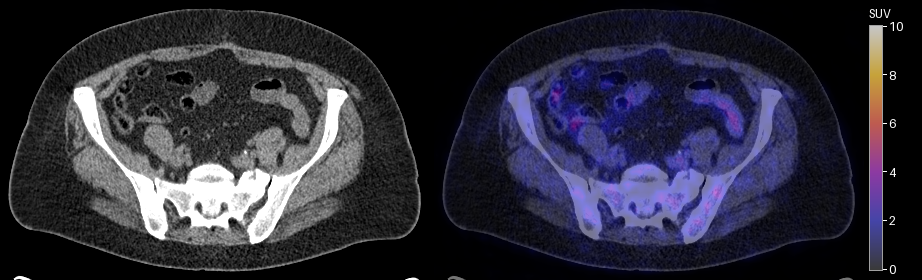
PET/CT with FDG, axial view; CT on the left, PET fused with CT on the right.
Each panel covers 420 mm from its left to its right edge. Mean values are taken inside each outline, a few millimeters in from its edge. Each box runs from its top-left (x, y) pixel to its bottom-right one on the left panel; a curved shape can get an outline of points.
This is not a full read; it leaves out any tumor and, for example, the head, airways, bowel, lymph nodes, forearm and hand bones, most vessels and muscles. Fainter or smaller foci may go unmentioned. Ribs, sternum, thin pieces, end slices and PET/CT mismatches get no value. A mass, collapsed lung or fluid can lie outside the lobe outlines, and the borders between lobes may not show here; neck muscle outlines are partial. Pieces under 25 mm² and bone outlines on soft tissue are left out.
Pelvis.
[{"structure": "right iliac artery", "location": "(175, 145) to (185, 153)"}, {"structure": "left iliac vein", "location": "(232, 155) to (256, 168)"}, {"structure": "right iliac vein", "location": "(171, 154) to (183, 165)"}, {"structure": "left deep back muscles", "location": "(214, 228) to (243, 245)", "uptake": "SUVmean 1.0"}, {"structure": "right deep back muscles", "location": "(172, 223) to (205, 244)", "uptake": "SUVmean 0.9"}, {"structure": "left gluteus maximus", "location": "(278, 199) to (337, 235)", "uptake": "SUVmean 0.9"}, {"structure": "right gluteus maximus", "location": "(87, 195) to (139, 228)", "uptake": "SUVmean 0.5"}, {"structure": "left gluteus medius", "location": "outline (349, 112) (359, 123) (362, 145) (353, 178) (307, 204) (287, 207) (304, 175) (327, 159) (340, 144) (344, 119)", "uptake": "SUVmean 1.1"}, {"structure": "right gluteus medius", "location": "(72, 129) to (137, 207)", "uptake": "SUVmean 1.1"}, {"structure": "left iliacus", "location": "outline (323, 106) (327, 112) (327, 130) (317, 150) (291, 170) (278, 170) (287, 149) (308, 141)", "uptake": "SUVmean 1.2"}, {"structure": "left psoas", "location": "(255, 128) to (285, 164)", "uptake": "SUVmean 1.2"}, {"structure": "right iliacus", "location": "outline (103, 120) (118, 142) (151, 160) (156, 169) (154, 173) (135, 170) (115, 153) (104, 138)", "uptake": "SUVmean 1.2"}, {"structure": "right psoas", "location": "(144, 125) to (174, 159)", "uptake": "SUVmean 1.3"}, {"structure": "left ilium", "location": "outline (331, 88) (347, 94) (337, 111) (333, 141) (300, 175) (270, 233) (260, 241) (251, 242) (247, 228) (269, 199) (267, 191) (272, 177) (299, 169) (314, 156) (323, 142) (328, 130) (328, 89)", "uptake": "SUVmean 2.0"}, {"structure": "right ilium", "location": "outline (81, 86) (93, 89) (97, 118) (106, 144) (127, 168) (153, 182) (153, 190) (165, 212) (165, 238) (157, 238) (147, 230) (134, 185) (87, 128) (74, 98) (75, 89)", "uptake": "SUVmean 1.7"}, {"structure": "sacrum", "location": "(155, 172) to (268, 227)", "uptake": "SUVmean 1.8"}, {"structure": "vertebra", "location": "(191, 165) to (231, 178)"}]